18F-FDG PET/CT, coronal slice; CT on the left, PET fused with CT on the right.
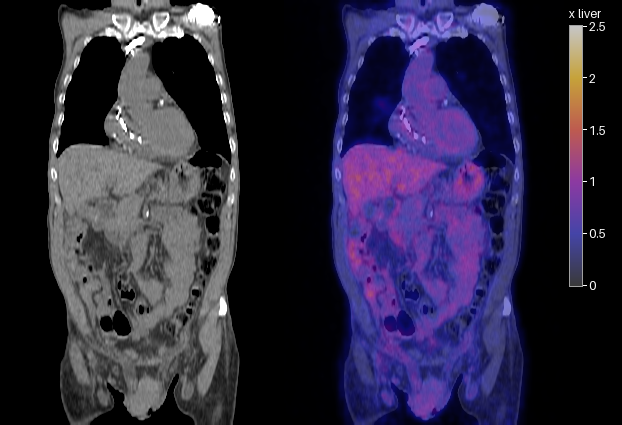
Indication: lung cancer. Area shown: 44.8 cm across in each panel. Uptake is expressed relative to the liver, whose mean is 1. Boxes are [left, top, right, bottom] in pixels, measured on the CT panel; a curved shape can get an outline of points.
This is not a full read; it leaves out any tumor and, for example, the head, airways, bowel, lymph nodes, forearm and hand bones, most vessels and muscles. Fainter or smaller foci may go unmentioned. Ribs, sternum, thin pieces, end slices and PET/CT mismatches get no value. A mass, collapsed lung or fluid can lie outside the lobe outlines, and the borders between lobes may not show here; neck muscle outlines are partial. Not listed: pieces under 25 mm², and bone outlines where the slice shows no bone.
The plane lies in the front part of the trunk.
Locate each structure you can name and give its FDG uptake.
| Structure | Location | Uptake |
|---|---|---|
| gallbladder | [78, 200, 88, 215] | - |
| liver | [59, 144, 160, 215] | mean uptake on this slice 1.0 times the whole liver's mean |
| left lower lobe | [228, 156, 230, 161] | - |
| right lower lobe | outline 61,137 86,137 86,140 78,140 77,143 69,143 68,146 65,146 57,155 and [89, 141, 104, 143] | - |
| right middle lobe | [62, 100, 113, 143] | mean uptake 0.3 times the liver's |
| left upper lobe | [152, 34, 230, 158] | mean uptake 0.2 times the liver's |
| right upper lobe | [65, 37, 124, 102] | mean uptake 0.2 times the liver's |
| pancreas | [108, 194, 140, 240] and [156, 191, 168, 202] | mean uptake 0.7 times the liver's |
| stomach | [166, 162, 200, 202] | mean uptake 0.9 times the liver's |
| myocardium | outline 162,106 174,106 175,109 181,109 193,128 193,146 187,155 183,155 182,158 167,158 166,155 155,155 145,140 144,125 149,128 161,150 167,150 168,153 179,153 180,150 185,149 189,140 187,128 179,116 174,115 173,111 169,111 168,115 159,115 156,118 154,109 161,109 | mean uptake 0.7 times the liver's |
| right atrium | [103, 103, 134, 149] | mean uptake 0.7 times the liver's |
| left ventricle | [145, 112, 188, 152] | mean uptake 0.8 times the liver's |
| right ventricle | [128, 125, 154, 155] | mean uptake 0.6 times the liver's |
| aorta | [119, 53, 149, 121] | mean uptake 0.7 times the liver's |
| portal and splenic vein | [148, 191, 155, 199] and [108, 181, 113, 186] and [139, 197, 144, 202] | - |
| pulmonary artery | [141, 78, 160, 99] | mean uptake 0.7 times the liver's |
| left iliopsoas | [202, 309, 214, 352] | - |
| left ilium | [219, 297, 225, 315] | - |
| left clavicle | [153, 12, 168, 30] | mean uptake 0.6 times the liver's |
| right clavicle | [113, 16, 130, 33] | mean uptake 0.7 times the liver's |
| sternum | [125, 22, 157, 40] | - |
| right ribs | [103, 28, 111, 36] and [84, 37, 89, 46] and [74, 59, 78, 68] and [65, 75, 70, 83] and [59, 94, 64, 102] and [59, 116, 63, 124] and [54, 141, 57, 152] and [51, 169, 55, 180] | - |
| left ribs | [194, 34, 200, 43] and [208, 56, 212, 65] and [216, 75, 221, 83] and [221, 94, 225, 102] and [224, 112, 228, 124] and [229, 137, 234, 152] and [231, 169, 234, 180] and [229, 194, 233, 202] | - |